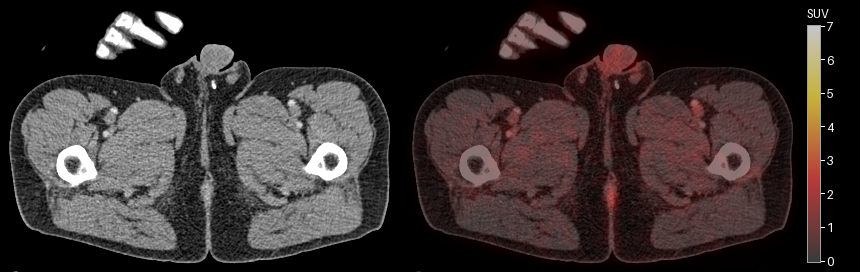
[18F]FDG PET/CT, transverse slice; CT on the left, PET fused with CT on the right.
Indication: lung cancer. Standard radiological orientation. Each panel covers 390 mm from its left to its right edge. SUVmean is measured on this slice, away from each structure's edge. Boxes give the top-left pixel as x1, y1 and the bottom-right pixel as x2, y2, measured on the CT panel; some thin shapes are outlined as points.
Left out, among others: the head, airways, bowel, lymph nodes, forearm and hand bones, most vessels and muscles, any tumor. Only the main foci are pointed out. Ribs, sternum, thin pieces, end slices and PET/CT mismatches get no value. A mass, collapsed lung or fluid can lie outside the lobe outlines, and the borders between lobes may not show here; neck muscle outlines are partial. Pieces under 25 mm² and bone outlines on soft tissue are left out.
Upper thighs.
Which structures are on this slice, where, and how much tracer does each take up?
The left gluteus maximus is at x1=252 y1=188 x2=357 y2=246, mean SUV 0.5. Right gluteus maximus x1=54 y1=194 x2=171 y2=246: mean SUV 0.4. The left femur is at x1=301 y1=142 x2=347 y2=179, mean SUV 0.6. Right femur, x1=56 y1=145 x2=98 y2=185, mean SUV 0.4.